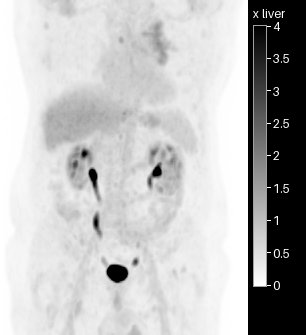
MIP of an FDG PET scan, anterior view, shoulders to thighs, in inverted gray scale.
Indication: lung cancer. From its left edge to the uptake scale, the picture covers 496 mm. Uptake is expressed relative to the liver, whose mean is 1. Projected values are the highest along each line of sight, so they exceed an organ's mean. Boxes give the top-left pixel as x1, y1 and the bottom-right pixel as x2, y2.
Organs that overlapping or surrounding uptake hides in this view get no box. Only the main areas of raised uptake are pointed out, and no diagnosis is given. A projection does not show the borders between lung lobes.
Liver x1=42 y1=88 x2=141 y2=160: projected value about 1.1 x the liver's mean. Spleen x1=151 y1=107 x2=198 y2=160: projected value about 0.7 x the liver's mean. Left kidney, x1=143 y1=137 x2=183 y2=198, peak uptake 3.2 times the liver's mean. The right kidney is at x1=64 y1=132 x2=97 y2=190, peak above 4 times the liver's mean, the top of the scale. Urinary bladder, x1=102 y1=264 x2=129 y2=283, peak above 4 times the liver's mean, the top of the scale.
Focal uptake in the chest, left of the midline, at x1=153 y1=37 x2=165 y2=62: peak uptake 1.8 times the liver's mean.
Further areas of uptake project over the abdomen or pelvis at x1=92 y1=214 x2=101 y2=235 and x1=132 y1=259 x2=138 y2=265; highest among them: peak above 4 times the liver's mean, the top of the scale.